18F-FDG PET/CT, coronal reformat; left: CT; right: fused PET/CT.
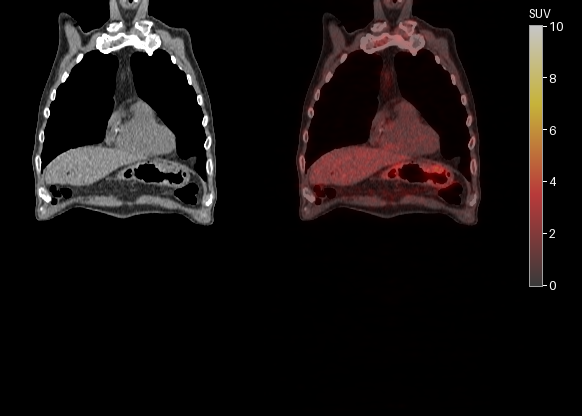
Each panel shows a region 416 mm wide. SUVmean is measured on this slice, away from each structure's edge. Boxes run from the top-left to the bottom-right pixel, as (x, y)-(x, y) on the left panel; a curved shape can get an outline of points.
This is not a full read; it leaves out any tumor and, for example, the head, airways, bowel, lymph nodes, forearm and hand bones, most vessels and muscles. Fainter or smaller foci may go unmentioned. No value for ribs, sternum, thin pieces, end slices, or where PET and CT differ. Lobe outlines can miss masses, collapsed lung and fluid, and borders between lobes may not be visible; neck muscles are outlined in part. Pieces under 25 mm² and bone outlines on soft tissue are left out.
The plane lies in the front part of the trunk.
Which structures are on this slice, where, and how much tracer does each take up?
Outlined structures:
Liver: (45, 146)-(141, 185); SUVmean about 2.0
Left lower lobe: (195, 150)-(204, 177)
Right lower lobe: (41, 144)-(66, 168)
Right middle lobe: (43, 97)-(111, 147); SUVmean about 0.2
Left upper lobe: (131, 51)-(204, 156); SUVmean about 0.2
Right upper lobe: (56, 51)-(117, 106); SUVmean about 0.2
Stomach: (117, 159)-(189, 186); SUVmean about 1.8; within 1 cm of its outline or inside it: peak SUV 4.2 in this picture
Myocardium: (149, 122)-(176, 153)
Right atrium: (106, 112)-(117, 138)
Left ventricle: (156, 127)-(172, 149); SUVmean about 1.4
Right ventricle: (115, 101)-(159, 155); SUVmean about 1.3
Left clavicle: (135, 22)-(150, 35); SUVmean about 1.4
Right clavicle: (108, 22)-(120, 33); SUVmean about 1.0
Sternum: (109, 32)-(144, 51)
Right ribs: (96, 37)-(100, 48) and (76, 54)-(82, 63) and (61, 73)-(67, 81) and (51, 90)-(55, 100) and (45, 109)-(48, 117) and (39, 131)-(44, 141) and (35, 156)-(40, 170) and (39, 187)-(42, 194)
Left ribs: (156, 36)-(160, 42) and (170, 56)-(174, 63) and (186, 75)-(190, 83) and (197, 96)-(201, 104) and (202, 116)-(206, 125) and (204, 137)-(210, 147) and (206, 159)-(211, 173) and (208, 195)-(211, 201)